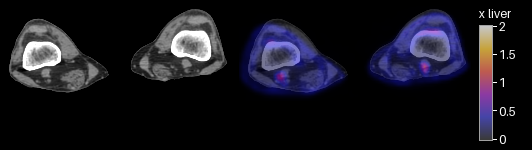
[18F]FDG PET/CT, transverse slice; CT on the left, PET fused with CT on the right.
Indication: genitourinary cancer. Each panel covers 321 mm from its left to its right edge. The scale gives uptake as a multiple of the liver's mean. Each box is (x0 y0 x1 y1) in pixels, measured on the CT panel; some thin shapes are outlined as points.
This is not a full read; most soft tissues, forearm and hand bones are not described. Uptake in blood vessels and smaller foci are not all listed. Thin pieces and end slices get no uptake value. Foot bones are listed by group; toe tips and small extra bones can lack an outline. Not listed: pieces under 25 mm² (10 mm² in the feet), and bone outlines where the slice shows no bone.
Thigh level.
Outlined structures:
Left femur: (171 30 210 60); mean uptake 0.2 times the liver's
Right femur: (23 41 60 69); mean uptake 0.2 times the liver's